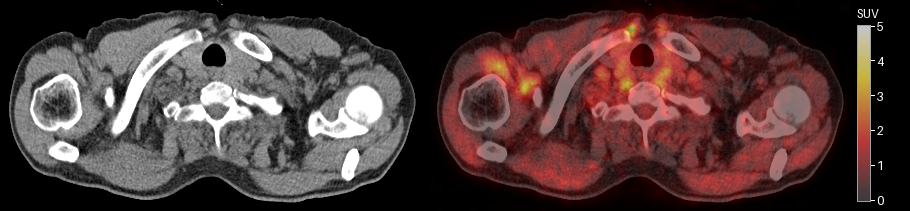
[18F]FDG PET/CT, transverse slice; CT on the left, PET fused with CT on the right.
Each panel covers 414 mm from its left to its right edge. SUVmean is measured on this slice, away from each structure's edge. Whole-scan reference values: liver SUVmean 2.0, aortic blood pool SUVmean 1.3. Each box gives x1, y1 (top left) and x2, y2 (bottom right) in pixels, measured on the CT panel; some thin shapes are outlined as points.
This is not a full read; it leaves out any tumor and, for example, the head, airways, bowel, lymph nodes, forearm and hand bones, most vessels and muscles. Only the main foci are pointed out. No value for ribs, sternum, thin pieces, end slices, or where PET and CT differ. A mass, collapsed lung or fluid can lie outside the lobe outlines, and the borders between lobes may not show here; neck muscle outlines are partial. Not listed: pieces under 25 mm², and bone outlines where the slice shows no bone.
The slice passes through the thoracic inlet.
Left thyroid lobe: x1=231 y1=68 x2=242 y2=79 and x1=227 y1=52 x2=234 y2=63. The right thyroid lobe is at x1=185 y1=52 x2=203 y2=75, SUVmean 2.2, similar to the liver. The left deep back muscles are at x1=224 y1=125 x2=251 y2=158, SUVmean 0.8. Right deep back muscles x1=178 y1=123 x2=209 y2=153: SUVmean 0.8. The left clavicle is at x1=232 y1=32 x2=272 y2=61, SUVmean 0.7. Right clavicle outline 189,32 197,32 201,41 179,49 155,69 145,82 125,126 113,134 108,123 123,103 142,61 164,42: SUVmean 0.6. Left humerus, x1=342 y1=85 x2=382 y2=126, SUVmean 0.4. The right humerus is at x1=30 y1=73 x2=82 y2=130, SUVmean 0.4. The left scapula is at x1=309 y1=108 x2=369 y2=139 and x1=341 y1=148 x2=358 y2=179, SUVmean 0.9. Right scapula x1=49 y1=141 x2=77 y2=162 and x1=106 y1=89 x2=116 y2=119: SUVmean 0.4. Vertebrae (parts of two levels) x1=201 y1=82 x2=231 y2=101 and outline 232,97 238,106 248,108 252,116 229,119 220,125 219,145 215,129 206,116 186,121 175,119 181,106 199,105 210,119 217,122 229,111 230,106 224,103: SUVmean 1.2. The right rib is at x1=164 y1=101 x2=178 y2=116. Left rib at x1=241 y1=95 x2=280 y2=114.
There is a focus of increased uptake in the lower neck, near the midline, next to the right clavicle (peak SUV 4.8 in this picture), at x1=198 y1=24 x2=207 y2=35. There is a focus of increased uptake at the level of the lower neck, 11 cm right of the midline (peak SUV 3.6 in this picture), at x1=93 y1=80 x2=106 y2=93. There is a focus of increased uptake in the right arm or shoulder (peak SUV 3.5 in this picture), at x1=65 y1=62 x2=76 y2=74. A focus of increased uptake lies in the lower neck, right of the midline, next to the spine, at x1=194 y1=79 x2=203 y2=89; peak SUV 3.5 in this picture. A focus of increased uptake lies at the edge of the left thyroid lobe, at x1=232 y1=69 x2=241 y2=77; peak SUV 3.0 in this picture. There is a focus of increased uptake in the lower neck, left of the midline, next to the spine and the left thyroid lobe (peak SUV 3.0 in this picture), at x1=228 y1=80 x2=234 y2=85.